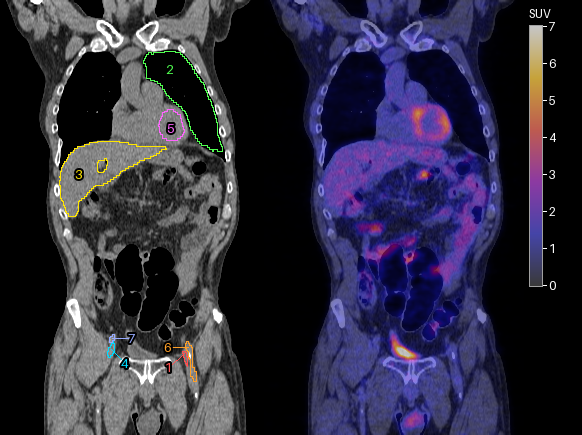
PET/CT with FDG, coronal view; left: CT; right: fused PET/CT.
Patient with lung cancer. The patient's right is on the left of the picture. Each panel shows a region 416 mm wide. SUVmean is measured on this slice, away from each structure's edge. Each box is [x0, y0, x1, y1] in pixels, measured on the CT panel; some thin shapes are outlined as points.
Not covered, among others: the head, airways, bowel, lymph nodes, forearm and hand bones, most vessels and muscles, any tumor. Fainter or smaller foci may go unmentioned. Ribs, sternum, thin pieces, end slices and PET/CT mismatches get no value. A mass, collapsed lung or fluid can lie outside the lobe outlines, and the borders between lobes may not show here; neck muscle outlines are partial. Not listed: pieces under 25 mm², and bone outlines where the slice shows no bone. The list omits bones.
The plane lies in the front part of the trunk.
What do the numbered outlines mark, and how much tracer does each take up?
1: left external iliac or femoral vein
2: left upper lobe, SUVmean 0.4, well below the liver
3: liver, SUVmean 1.9
4: right external iliac or femoral vein
5: left ventricle, SUVmean 2.5, above the liver
6: left external iliac or femoral artery
7: right iliac or femoral artery
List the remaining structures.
Urinary bladder: [128, 347, 155, 359]; peak above SUV 7, the top of the scale
Left lower lobe: [214, 150, 224, 156]
Right lower lobe: outline 82,131 93,131 94,133 102,131 108,135 108,138 85,141 80,145 75,145 69,150 69,153 59,166 63,142; SUVmean 0.4, well below the liver
Right middle lobe: [57, 92, 117, 141]; SUVmean 0.5, well below the liver
Right upper lobe: [62, 52, 119, 96]; SUVmean 0.4, well below the liver
Stomach: [151, 148, 183, 164]; SUVmean 2.1, similar to the liver
Myocardium: [148, 103, 189, 145]; SUVmean 3.2, above the liver
Right atrium: [110, 97, 131, 138]; SUVmean 1.3, below the liver
Right ventricle: [126, 96, 163, 143]; SUVmean 1.4, below the liver
Aorta: [120, 62, 142, 108]; SUVmean 1.5, below the liver
Portal and splenic vein: [98, 161, 103, 166]
Pulmonary artery: [141, 81, 161, 96]; SUVmean 1.4, below the liver
Right gluteus minimus: [68, 321, 73, 340]
Left iliopsoas: [195, 322, 211, 372]; SUVmean 0.7
Right iliopsoas: [76, 319, 107, 385]; SUVmean 0.9
Further areas of uptake in the abdomen or pelvis: [157, 172, 163, 175]; peak SUV 4.9 in this picture.